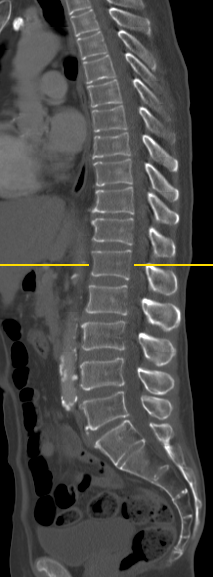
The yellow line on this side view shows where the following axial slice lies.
The slice is at L1.
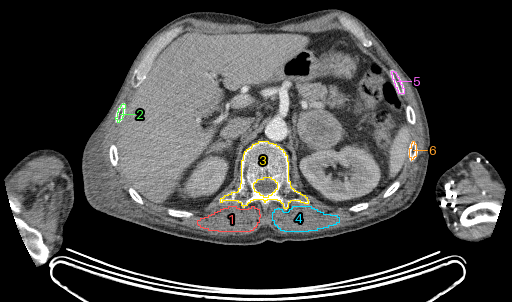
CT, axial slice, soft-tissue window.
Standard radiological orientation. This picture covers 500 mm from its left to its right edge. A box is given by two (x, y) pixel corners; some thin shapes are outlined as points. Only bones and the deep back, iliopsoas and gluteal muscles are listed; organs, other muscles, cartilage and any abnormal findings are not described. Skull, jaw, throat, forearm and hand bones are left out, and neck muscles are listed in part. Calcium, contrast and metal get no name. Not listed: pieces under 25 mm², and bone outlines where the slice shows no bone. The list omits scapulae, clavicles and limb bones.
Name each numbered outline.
1: right deep back muscles
2: right 9th rib
3: L1 vertebra
4: left deep back muscles
5: left 8th rib
6: left 10th rib
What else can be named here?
Left 9th rib: (408, 106)-(414, 122)
Left 11th rib: (385, 183)-(397, 196)
Left 12th rib: (351, 203)-(367, 210)
Right 8th rib: (134, 71)-(140, 85)
Right 10th rib: (111, 146)-(117, 165)
Right 11th rib: (129, 189)-(142, 203)
Right 12th rib: (169, 211)-(191, 216)